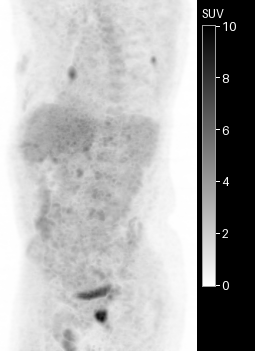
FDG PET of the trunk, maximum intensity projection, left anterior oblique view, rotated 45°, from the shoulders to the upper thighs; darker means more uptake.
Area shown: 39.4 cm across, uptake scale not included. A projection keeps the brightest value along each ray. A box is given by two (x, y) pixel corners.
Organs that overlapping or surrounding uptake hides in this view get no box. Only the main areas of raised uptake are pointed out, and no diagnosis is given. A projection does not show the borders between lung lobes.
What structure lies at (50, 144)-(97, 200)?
Right kidney, peak SUV 4.5 in this picture.
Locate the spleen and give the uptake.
At (115, 113)-(159, 168); projected value about SUV 2.6.
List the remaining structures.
Liver: (18, 102)-(101, 168); projected value about SUV 3.4
Urinary bladder: (67, 283)-(115, 306); peak SUV 7.8 in this picture
Focal uptake in the right lung field, in or next to the right lower lobe, at (67, 67)-(76, 80): peak SUV 5.9 in this picture. A focus of increased uptake lies in the region below the hip bones, left of the midline, at (63, 329)-(73, 341); peak SUV 4.6 in this picture. There is a focus of increased uptake in the region below the hip bones, near the midline (peak SUV 4.6 in this picture), at (63, 340)-(73, 350).
Further increased uptake at (93, 308)-(108, 324) (peak SUV 9.5 in this picture) lies outside the named organs, though on this projection it may overlap them.